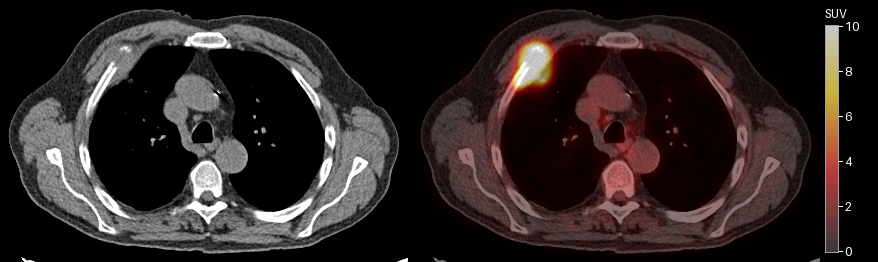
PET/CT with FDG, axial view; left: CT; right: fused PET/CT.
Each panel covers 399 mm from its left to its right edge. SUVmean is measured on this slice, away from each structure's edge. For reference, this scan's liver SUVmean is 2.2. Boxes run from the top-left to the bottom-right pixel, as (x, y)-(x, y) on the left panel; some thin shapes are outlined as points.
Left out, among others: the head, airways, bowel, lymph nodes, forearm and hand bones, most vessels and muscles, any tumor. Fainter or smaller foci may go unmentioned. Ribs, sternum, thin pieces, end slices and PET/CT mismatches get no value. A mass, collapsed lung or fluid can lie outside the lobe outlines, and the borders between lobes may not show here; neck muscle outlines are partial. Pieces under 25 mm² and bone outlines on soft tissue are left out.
The slice passes through the chest.
Anatomy and uptake:
- Left lower lobe: (230, 162)-(312, 209); SUVmean 0.4, well below the liver
- Right lower lobe: outline (181, 187) (180, 191) (176, 192) (168, 202) (154, 208) (139, 209) (132, 206) (147, 199) (168, 195) (172, 190)
- Left upper lobe: (210, 50)-(323, 175); SUVmean 0.4, well below the liver
- Right upper lobe: (90, 47)-(195, 205); SUVmean 0.5, well below the liver
- Aorta: (176, 75)-(215, 111) and (215, 138)-(248, 172); SUVmean 1.6, below the liver
- Left deep back muscles: (213, 212)-(246, 232); SUVmean 0.9
- Right deep back muscles: (169, 212)-(203, 232); SUVmean 1.0
- Left scapula: outline (356, 157) (365, 160) (366, 165) (351, 178) (343, 195) (316, 216) (310, 233) (299, 235) (309, 225) (316, 212) (343, 191)
- Right scapula: outline (54, 148) (60, 153) (64, 177) (69, 186) (89, 201) (113, 232) (101, 230) (91, 206) (66, 186) (61, 169) (47, 156) (47, 151)
- Sternum: (189, 32)-(226, 47)
- Vertebra: (190, 161)-(221, 198) and outline (193, 201) (207, 207) (218, 203) (224, 203) (226, 206) (219, 209) (208, 222) (192, 208) (173, 214) (176, 207) (186, 206); SUVmean 2.1
- Right ribs: outline (117, 58) (120, 64) (87, 114) (88, 101) (110, 63) and (79, 146)-(89, 175) and (96, 189)-(129, 217)
- Left ribs: (293, 70)-(320, 108) and (326, 127)-(334, 148) and (318, 159)-(331, 186) and outline (309, 199) (305, 208) (283, 222) (267, 220) (258, 215) (258, 212) (269, 213) (291, 209)
There is a focus of increased uptake in the chest, right of the midline, next to the right upper lobe (peak above SUV 10, the top of the scale), at (98, 39)-(142, 91).